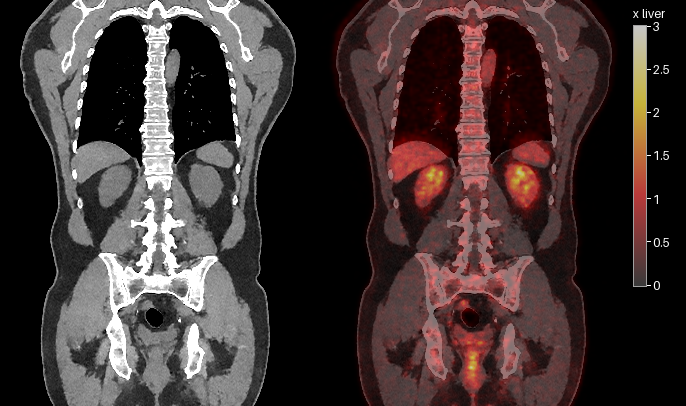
[18F]FDG PET/CT, coronal view; CT on the left, PET fused with CT on the right.
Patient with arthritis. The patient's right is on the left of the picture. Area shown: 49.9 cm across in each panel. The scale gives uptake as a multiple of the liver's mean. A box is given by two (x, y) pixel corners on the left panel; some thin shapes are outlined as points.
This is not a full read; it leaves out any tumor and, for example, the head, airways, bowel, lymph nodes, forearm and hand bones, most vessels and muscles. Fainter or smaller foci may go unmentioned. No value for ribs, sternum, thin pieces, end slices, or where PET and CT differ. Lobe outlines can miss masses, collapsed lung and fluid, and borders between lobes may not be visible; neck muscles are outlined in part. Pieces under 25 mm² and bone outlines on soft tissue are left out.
The plane lies in the back part of the trunk.
| Structure | Location | Uptake |
|---|---|---|
| left kidney | (189, 164)-(221, 204) | mean uptake 1.5 times the liver's |
| right kidney | (98, 165)-(130, 204) | mean uptake 1.4 times the liver's |
| liver | (77, 141)-(128, 181) | mean uptake on this slice 1.0 times the whole liver's mean |
| left lower lobe | (169, 40)-(234, 160) | mean uptake 0.2 times the liver's |
| right lower lobe | (77, 66)-(145, 163) | mean uptake 0.3 times the liver's |
| left upper lobe | (170, 16)-(223, 59) | mean uptake 0.2 times the liver's |
| right upper lobe | (88, 16)-(146, 79) | mean uptake 0.2 times the liver's |
| spleen | (196, 141)-(233, 166) | mean uptake 0.8 times the liver's |
| aorta | (166, 49)-(179, 84) | mean uptake 0.8 times the liver's |
| left deep back muscles | (161, 0)-(178, 6) | - |
| right deep back muscles | (133, 0)-(150, 6) | - |
| left gluteus maximus | (208, 312)-(252, 405) | mean uptake 0.2 times the liver's |
| right gluteus maximus | (58, 304)-(100, 405) | mean uptake 0.2 times the liver's |
| left gluteus medius | (204, 264)-(238, 341) | mean uptake 0.2 times the liver's |
| right gluteus medius | (70, 259)-(106, 335) | mean uptake 0.2 times the liver's |
| left psoas | (173, 182)-(189, 214) | mean uptake 0.2 times the liver's |
| right psoas | (131, 180)-(143, 213) | mean uptake 0.2 times the liver's |
| left ilium | (186, 255)-(216, 310) | mean uptake 0.5 times the liver's |
| left hip bone | (185, 324)-(203, 376) | mean uptake 0.5 times the liver's |
| right hip bone | (99, 252)-(130, 378) | mean uptake 0.5 times the liver's |
| sacrum | (122, 266)-(191, 303) | mean uptake 0.5 times the liver's |
| left scapula | outline (208, 0) (216, 6) (223, 6) (229, 0) (237, 0) (237, 4) (228, 10) (228, 16) (237, 25) (242, 44) (248, 47) (251, 54) (249, 60) (245, 60) (241, 53) (238, 30) (235, 25) (221, 11) (210, 9) | mean uptake 0.4 times the liver's |
| right scapula | outline (75, 0) (81, 0) (86, 6) (95, 6) (102, 0) (104, 1) (103, 5) (91, 9) (83, 17) (74, 32) (74, 49) (70, 57) (70, 64) (63, 71) (63, 56) (66, 51) (70, 50) (73, 44) (73, 32) (82, 18) (82, 11) (73, 3) | mean uptake 0.4 times the liver's |
| vertebrae (parts of 17 levels) | (147, 0)-(163, 10) and (133, 6)-(151, 16) and (161, 6)-(179, 16) and (147, 24)-(167, 38) and (147, 40)-(165, 51) and (145, 54)-(165, 65) and (144, 67)-(164, 79) and (144, 81)-(165, 91) and (144, 94)-(167, 106) and (144, 107)-(167, 120) and (142, 122)-(172, 136) and (142, 139)-(173, 154) and (142, 156)-(172, 173) and (147, 175)-(171, 188) and (143, 197)-(153, 209) and (165, 197)-(171, 208) and outline (147, 212) (151, 212) (150, 221) (153, 220) (156, 224) (151, 241) (147, 240) (149, 238) (147, 231) (149, 229) (145, 224) (136, 223) (131, 225) (131, 220) (141, 221) (145, 218) and outline (166, 212) (169, 212) (174, 220) (183, 220) (182, 225) (171, 225) (169, 227) (167, 243) (165, 240) (165, 232) (161, 230) (161, 222) (166, 219) and outline (145, 234) (147, 245) (151, 245) (156, 242) (154, 249) (151, 250) (150, 260) (147, 260) (147, 245) (142, 243) (142, 236) and (161, 235)-(174, 260) and (135, 252)-(150, 266) and (168, 254)-(178, 266) | mean uptake 0.7 times the liver's |
| right ribs | (110, 7)-(136, 18) and (143, 25)-(146, 30) and (96, 29)-(102, 36) and (87, 49)-(93, 56) and (83, 65)-(88, 74) and (80, 81)-(85, 91) and (77, 99)-(81, 109) and (75, 117)-(79, 128) and (73, 140)-(76, 151) and (72, 170)-(76, 178) and (77, 199)-(81, 206) | - |
| left ribs | (177, 7)-(201, 16) and (166, 24)-(170, 29) and (211, 26)-(218, 34) and (220, 44)-(226, 53) and (226, 61)-(231, 70) and (229, 79)-(234, 86) and (230, 95)-(234, 103) and (232, 114)-(236, 124) and (235, 135)-(239, 146) and (235, 164)-(239, 173) and (232, 196)-(236, 204) | - |
Increased uptake in or close to the left kidney lies at (200, 169)-(207, 176); peak uptake 2.8 times the liver's mean. Increased uptake in or close to the right kidney lies at (112, 174)-(116, 176) and (123, 171)-(125, 175); highest among them: peak uptake 2.4 times the liver's mean.